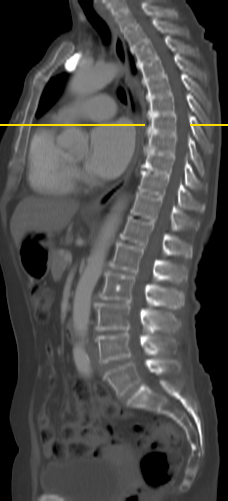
The yellow line on this side view shows where the following axial slice lies.
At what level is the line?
Level: T7.
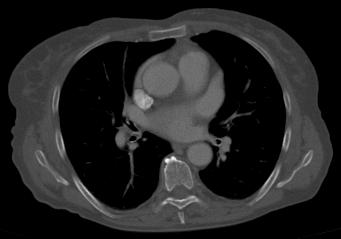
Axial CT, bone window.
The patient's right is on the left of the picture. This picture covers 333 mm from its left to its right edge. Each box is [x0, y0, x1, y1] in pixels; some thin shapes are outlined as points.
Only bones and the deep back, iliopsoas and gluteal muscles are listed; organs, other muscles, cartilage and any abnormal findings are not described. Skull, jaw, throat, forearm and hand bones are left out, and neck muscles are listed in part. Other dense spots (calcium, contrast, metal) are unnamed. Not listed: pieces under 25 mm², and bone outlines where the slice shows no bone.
Part of T6: [178, 212, 183, 223]. T7 vertebra: [164, 156, 192, 190] and outline 191,195 207,202 207,206 197,201 191,201 183,207 165,203 157,212 154,212 153,205 160,204 167,198 183,199. Left 4th rib at [245, 39, 274, 66]. The left 5th rib is at [284, 93, 290, 112]. Left 6th rib: [282, 128, 290, 150]. The left 7th rib is at [248, 167, 278, 204]. Right 4th rib: [76, 36, 107, 60]. Right 5th rib at [53, 87, 58, 114]. Right 6th rib: [56, 130, 64, 158]. Right 7th rib at [73, 176, 118, 217]. Sternum: [149, 26, 184, 40]. Left scapula: [277, 151, 312, 186]. Right scapula: [35, 150, 67, 184]. The left deep back muscles are at [187, 205, 217, 218]. Right deep back muscles at [145, 207, 177, 221].